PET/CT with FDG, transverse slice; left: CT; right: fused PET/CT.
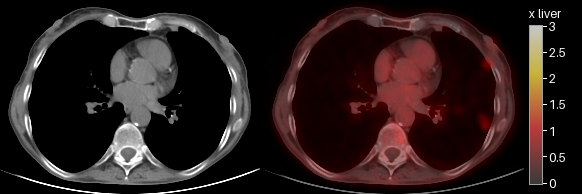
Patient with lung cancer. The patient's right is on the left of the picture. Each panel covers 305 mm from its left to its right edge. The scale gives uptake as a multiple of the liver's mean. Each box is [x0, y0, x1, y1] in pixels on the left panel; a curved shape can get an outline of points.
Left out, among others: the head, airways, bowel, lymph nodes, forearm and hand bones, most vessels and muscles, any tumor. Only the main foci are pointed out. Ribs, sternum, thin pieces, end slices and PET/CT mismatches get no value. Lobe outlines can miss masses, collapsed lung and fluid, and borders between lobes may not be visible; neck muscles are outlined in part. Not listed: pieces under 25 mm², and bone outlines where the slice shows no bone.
Chest.
[{"structure": "left lower lobe", "location": "[146, 95, 228, 168]", "uptake": "mean uptake 0.2 times the liver's"}, {"structure": "right lower lobe", "location": "[30, 101, 124, 171] and [93, 95, 106, 102]", "uptake": "mean uptake 0.2 times the liver's"}, {"structure": "right middle lobe", "location": "[29, 22, 136, 109]", "uptake": "mean uptake 0.2 times the liver's"}, {"structure": "left upper lobe", "location": "[165, 27, 230, 108]", "uptake": "mean uptake 0.2 times the liver's"}, {"structure": "right upper lobe", "location": "[73, 21, 93, 29]"}, {"structure": "left atrium", "location": "[114, 80, 158, 105]", "uptake": "mean uptake 0.7 times the liver's"}, {"structure": "right atrium", "location": "[108, 49, 126, 79]", "uptake": "mean uptake 0.6 times the liver's"}, {"structure": "aorta", "location": "[129, 58, 153, 81] and [130, 107, 150, 125]", "uptake": "mean uptake 0.7 times the liver's"}, {"structure": "junction of the right ventricular outflow tract and the main pulmonary artery", "location": "[140, 40, 170, 67]", "uptake": "mean uptake 0.6 times the liver's"}, {"structure": "left deep back muscles", "location": "[131, 167, 167, 181]", "uptake": "mean uptake 0.3 times the liver's"}, {"structure": "right deep back muscles", "location": "[94, 166, 122, 180]", "uptake": "mean uptake 0.4 times the liver's"}, {"structure": "sternum", "location": "[115, 17, 149, 29]"}, {"structure": "vertebrae (parts of two levels)", "location": "[114, 123, 143, 159] and [116, 160, 140, 173]"}, {"structure": "right ribs", "location": "[33, 49, 44, 68] and [24, 85, 30, 102] and [25, 115, 31, 136] and [94, 146, 115, 166] and [43, 158, 71, 176]"}, {"structure": "left ribs", "location": "[228, 68, 236, 82] and [230, 98, 235, 113] and [219, 128, 229, 149] and [143, 146, 160, 166] and [180, 162, 204, 175]"}]